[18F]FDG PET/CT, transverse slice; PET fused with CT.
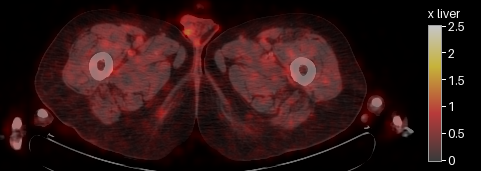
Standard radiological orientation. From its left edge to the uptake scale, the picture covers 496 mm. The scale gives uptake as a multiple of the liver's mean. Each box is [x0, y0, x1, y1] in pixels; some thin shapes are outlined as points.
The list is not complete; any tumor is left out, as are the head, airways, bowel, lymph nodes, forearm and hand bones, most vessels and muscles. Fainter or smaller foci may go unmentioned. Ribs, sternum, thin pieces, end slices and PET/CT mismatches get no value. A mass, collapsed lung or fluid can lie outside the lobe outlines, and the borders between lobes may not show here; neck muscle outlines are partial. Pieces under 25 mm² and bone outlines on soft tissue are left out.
Upper thighs.
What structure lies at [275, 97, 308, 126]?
Left gluteus maximus, mean uptake 0.3 times the liver's.
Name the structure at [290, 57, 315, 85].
Left femur, mean uptake 0.2 times the liver's.
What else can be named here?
Right femur: [89, 52, 112, 80]; mean uptake 0.4 times the liver's
Right gluteus maximus: [94, 96, 116, 120]; mean uptake 0.3 times the liver's